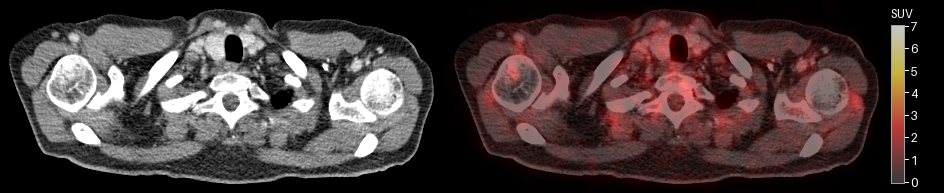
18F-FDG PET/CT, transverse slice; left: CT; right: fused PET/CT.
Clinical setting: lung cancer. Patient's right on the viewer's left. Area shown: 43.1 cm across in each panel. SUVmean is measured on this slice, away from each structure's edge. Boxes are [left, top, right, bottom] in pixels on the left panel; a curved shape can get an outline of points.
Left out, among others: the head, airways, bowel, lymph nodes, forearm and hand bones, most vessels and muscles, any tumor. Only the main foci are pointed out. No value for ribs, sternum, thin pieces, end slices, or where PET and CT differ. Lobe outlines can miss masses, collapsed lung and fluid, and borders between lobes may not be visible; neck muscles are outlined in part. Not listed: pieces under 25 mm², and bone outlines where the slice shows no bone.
The slice passes through the thoracic inlet.
The upper lobe of the left lung is at [272, 93, 290, 106]. Left lobe of the thyroid at [238, 32, 254, 47]. Right lobe of the thyroid, [206, 33, 225, 61], mean SUV 1.7. Left paraspinal muscles [237, 115, 264, 143]: mean SUV 1.0. The right paraspinal muscles are at [192, 113, 225, 140], mean SUV 0.9. Left clavicle at [283, 50, 305, 76]. Right clavicle, outline 172,51 177,52 173,62 150,89 141,95 152,68, mean SUV 0.5. Left humerus, [360, 69, 403, 117], mean SUV 0.5. Right humerus, [47, 55, 96, 111], mean SUV 0.7. Left scapula, [329, 93, 379, 123] and [355, 133, 377, 156], mean SUV 1.0. Right scapula [84, 67, 124, 110] and [72, 123, 98, 144]: mean SUV 0.8. Vertebrae (parts of two levels) [211, 71, 250, 90] and outline 240,91 245,91 248,100 259,107 245,112 231,126 216,110 205,110 201,114 194,112 197,104 208,101 217,93 224,93 222,107 231,113 239,107 240,98 236,93: mean SUV 1.7. Right ribs: [166, 76, 182, 86] and [162, 92, 205, 110]. Left ribs: [285, 76, 299, 86] and [250, 84, 268, 99] and [292, 101, 312, 110].